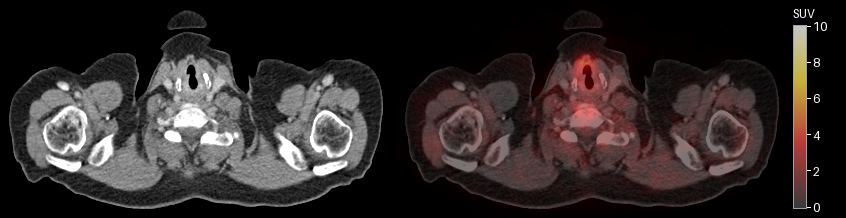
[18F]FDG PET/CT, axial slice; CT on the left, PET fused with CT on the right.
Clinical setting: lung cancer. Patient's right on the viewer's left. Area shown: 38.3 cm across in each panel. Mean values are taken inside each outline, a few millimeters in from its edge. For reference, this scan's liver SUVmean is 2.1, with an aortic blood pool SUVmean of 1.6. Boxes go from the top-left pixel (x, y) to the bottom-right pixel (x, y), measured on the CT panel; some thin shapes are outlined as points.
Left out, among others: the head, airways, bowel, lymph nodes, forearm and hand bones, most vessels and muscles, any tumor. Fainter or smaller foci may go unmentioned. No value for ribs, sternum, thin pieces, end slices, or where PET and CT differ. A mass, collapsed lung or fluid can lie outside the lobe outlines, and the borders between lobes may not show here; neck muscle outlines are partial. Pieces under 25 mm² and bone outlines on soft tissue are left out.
Level of the lower cervical spine.
| Structure | Location | Uptake |
|---|---|---|
| left thyroid lobe | (212, 85) to (216, 92) | - |
| left deep back muscles (part) | (197, 145) to (224, 168) | SUVmean 0.7 |
| right deep back muscles (part) | (154, 143) to (184, 167) | SUVmean 0.9 |
| left clavicle | (276, 134) to (302, 168) | SUVmean 0.4 |
| right clavicle | (90, 135) to (114, 164) | SUVmean 0.6 |
| left humerus | (310, 110) to (351, 157) | SUVmean 0.5 |
| right humerus | (43, 106) to (86, 154) | SUVmean 0.6 |
| left scapula | (314, 161) to (344, 175) | - |
| right scapula | (48, 156) to (80, 171) | - |
| vertebrae (parts of two levels) | (172, 108) to (216, 127) and (157, 118) to (168, 124) and (165, 131) to (179, 141) and (202, 132) to (231, 145) | SUVmean 1.9 |
A focus of increased uptake lies in the lower neck, near the midline, in front of the spine, at (179, 58) to (197, 74); peak SUV 4.8 in this picture.